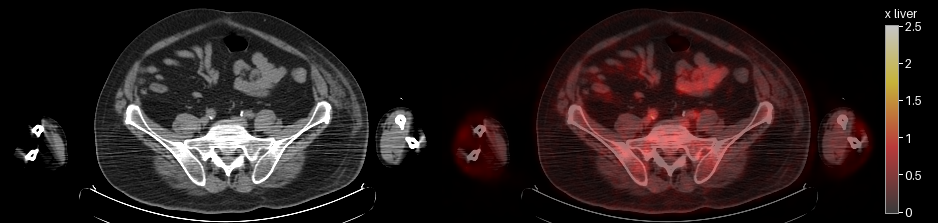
18F-FDG PET/CT, axial view; CT on the left, PET fused with CT on the right.
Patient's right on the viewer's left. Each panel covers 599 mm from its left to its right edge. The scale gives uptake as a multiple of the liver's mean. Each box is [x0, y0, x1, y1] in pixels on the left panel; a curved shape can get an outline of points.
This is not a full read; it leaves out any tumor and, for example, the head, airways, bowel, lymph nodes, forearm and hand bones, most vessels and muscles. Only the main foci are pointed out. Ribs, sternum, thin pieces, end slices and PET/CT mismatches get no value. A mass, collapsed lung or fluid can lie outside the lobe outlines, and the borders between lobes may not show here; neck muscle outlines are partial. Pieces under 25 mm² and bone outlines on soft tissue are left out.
Pelvic level.
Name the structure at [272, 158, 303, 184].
Left gluteus maximus, about 0.2 x liver.
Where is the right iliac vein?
At [200, 116, 208, 125].
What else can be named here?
Right iliopsoas muscle: [146, 114, 198, 140]; about 0.4 x liver
Sacrum: [184, 125, 273, 175]; about 0.7 x liver
Left gluteus medius: outline 320,124 325,126 323,132 298,158 287,163 280,162 285,152 297,140; about 0.3 x liver
Right gluteus maximus: [153, 157, 183, 186]; about 0.3 x liver
Left iliopsoas muscle: [254, 110, 312, 137]; about 0.3 x liver
Right paraspinal muscles: [207, 167, 223, 190]; about 0.3 x liver
Left paraspinal muscles: [233, 169, 250, 190]; about 0.3 x liver
Right iliac artery: [206, 109, 214, 117]
Left iliac vein: [233, 117, 247, 127]
Left iliac bone: outline 320,102 325,102 330,107 328,122 321,122 309,128 290,142 283,149 269,175 264,180 255,183 252,176 258,160 273,146 274,141 288,138 301,130 309,122; about 0.5 x liver
Right gluteus medius: outline 130,127 139,130 161,146 176,160 178,166 174,166 144,144 133,135; about 0.3 x liver
Right iliac bone: outline 130,105 138,107 143,120 156,134 166,140 182,143 200,163 204,173 203,185 195,183 188,176 165,146 151,135 126,122 127,109; about 0.6 x liver
Left iliac artery: [241, 111, 254, 118]